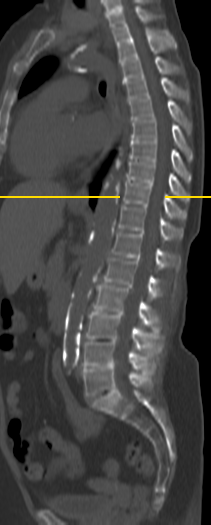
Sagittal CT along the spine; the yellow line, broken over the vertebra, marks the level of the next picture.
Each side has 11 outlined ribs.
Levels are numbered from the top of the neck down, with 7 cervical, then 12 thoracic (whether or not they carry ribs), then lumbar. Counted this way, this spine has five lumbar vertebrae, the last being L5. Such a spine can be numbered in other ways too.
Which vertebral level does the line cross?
The slice is at T10.
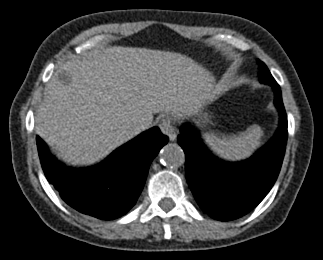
Transverse CT slice, soft-tissue window.
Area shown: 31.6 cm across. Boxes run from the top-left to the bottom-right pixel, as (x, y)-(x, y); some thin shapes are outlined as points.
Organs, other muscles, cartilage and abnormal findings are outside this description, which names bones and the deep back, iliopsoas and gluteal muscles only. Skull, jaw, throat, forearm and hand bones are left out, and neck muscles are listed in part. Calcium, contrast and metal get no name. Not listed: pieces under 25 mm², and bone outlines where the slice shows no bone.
Part of T9: (164, 224)-(169, 238). The T10 vertebra is at (141, 172)-(191, 221). Left 7th rib: (270, 68)-(283, 84). Left 8th rib at (288, 115)-(294, 135). The left 9th rib is at (240, 187)-(276, 224). Left 10th rib at (183, 198)-(201, 219). Right 7th rib: (43, 64)-(52, 81). Right 8th rib: (26, 112)-(32, 132). Right 9th rib: (40, 175)-(69, 214). Right 10th rib at (118, 200)-(148, 222). Left deep back muscles: (172, 219)-(220, 238). Right deep back muscles at (117, 219)-(162, 237).